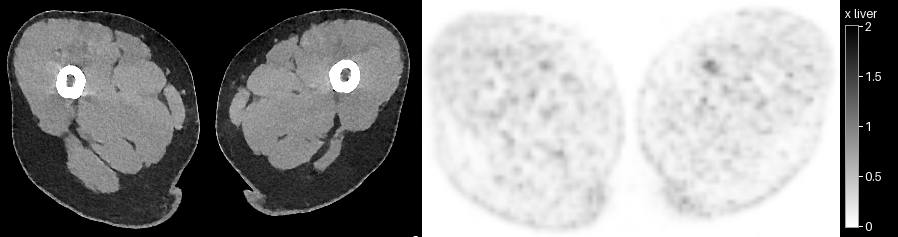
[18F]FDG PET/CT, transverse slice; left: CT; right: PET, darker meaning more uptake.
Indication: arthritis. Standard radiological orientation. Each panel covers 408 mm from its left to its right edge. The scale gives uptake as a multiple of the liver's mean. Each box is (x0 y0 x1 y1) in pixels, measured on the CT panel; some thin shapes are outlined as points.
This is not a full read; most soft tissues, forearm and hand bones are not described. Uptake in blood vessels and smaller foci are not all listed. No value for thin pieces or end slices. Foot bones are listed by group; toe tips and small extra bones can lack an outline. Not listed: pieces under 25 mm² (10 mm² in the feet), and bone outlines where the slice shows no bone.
The slice passes through the thighs.
Left femur (329 58 360 91): mean uptake 0.1 times the liver's. Right femur, (55 63 85 97), mean uptake 0.2 times the liver's.